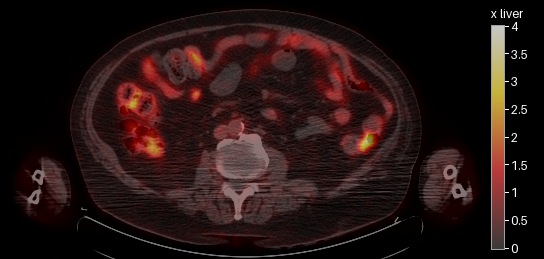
PET/CT with FDG, transverse slice; PET fused with CT.
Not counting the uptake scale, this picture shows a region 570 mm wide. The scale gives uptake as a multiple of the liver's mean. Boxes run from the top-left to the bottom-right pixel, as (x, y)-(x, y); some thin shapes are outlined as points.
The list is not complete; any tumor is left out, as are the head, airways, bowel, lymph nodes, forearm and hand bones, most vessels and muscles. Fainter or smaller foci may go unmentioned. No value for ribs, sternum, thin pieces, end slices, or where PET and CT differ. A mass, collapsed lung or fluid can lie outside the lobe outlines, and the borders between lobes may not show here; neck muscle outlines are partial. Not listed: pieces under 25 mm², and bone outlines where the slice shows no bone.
The slice passes through the abdomen.
Outlined structures:
Aorta: (227, 119)-(243, 134); mean uptake 0.6 times the liver's
Inferior vena cava: (213, 125)-(228, 138)
Left deep back muscles: (244, 189)-(296, 223); mean uptake 0.3 times the liver's
Right deep back muscles: (182, 192)-(232, 222); mean uptake 0.3 times the liver's
Left psoas: (268, 149)-(285, 180); mean uptake 0.3 times the liver's
Right psoas: (196, 152)-(213, 183); mean uptake 0.3 times the liver's
Vertebrae (parts of two levels): (218, 167)-(242, 178) and (221, 183)-(227, 190) and (250, 183)-(259, 190) and outline (249, 187) (253, 192) (242, 201) (239, 211) (240, 217) (236, 219) (234, 217) (234, 201) (224, 192) (226, 189) (230, 189) (235, 194) (240, 195)
There is also increased uptake at (360, 133)-(373, 149), (148, 140)-(157, 152), (128, 91)-(139, 108) and (191, 53)-(199, 62) (highest among them: peak uptake 3.8 times the liver's mean), outside the named organs.